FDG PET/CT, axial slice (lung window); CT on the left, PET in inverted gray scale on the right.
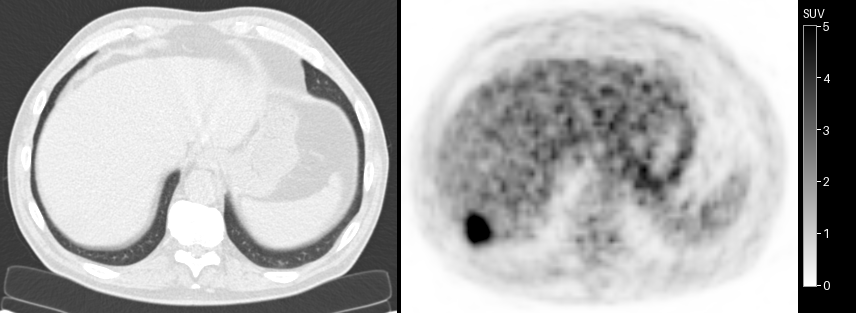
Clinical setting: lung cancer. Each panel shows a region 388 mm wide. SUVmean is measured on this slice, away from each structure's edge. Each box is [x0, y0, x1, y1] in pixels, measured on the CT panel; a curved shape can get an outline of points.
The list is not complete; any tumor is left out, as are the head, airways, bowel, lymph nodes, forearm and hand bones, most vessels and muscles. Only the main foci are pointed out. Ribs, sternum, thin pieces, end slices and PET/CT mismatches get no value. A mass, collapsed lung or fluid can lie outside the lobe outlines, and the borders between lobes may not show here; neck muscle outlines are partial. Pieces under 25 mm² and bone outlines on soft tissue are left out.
Lower chest and upper abdomen.
Anatomy and uptake:
- Liver: [38, 57, 265, 242]; SUVmean 2.5
- Left lower lobe: outline 349,102 363,137 359,210 334,240 333,246 319,258 291,269 258,266 227,235 224,196 227,193 231,196 234,210 245,229 266,247 297,247 330,230 346,212 357,187 357,140 351,123 335,104; SUVmean 0.6
- Right lower lobe: outline 92,56 63,86 43,123 37,140 34,173 46,213 71,243 111,247 134,240 147,229 154,218 164,179 172,171 179,170 179,182 166,210 162,239 148,255 125,266 92,261 61,246 44,221 30,187 33,134 50,93 70,69; SUVmean 0.6
- Left upper lobe: [301, 60, 348, 102]; SUVmean 0.5
- Spleen: [241, 174, 340, 244]; SUVmean 1.8
- Stomach: [224, 99, 299, 196]; SUVmean 2.5; in or next to it: peak SUV 5.0 in this picture
- Aorta: [184, 171, 220, 204]; SUVmean 1.9
- Inferior vena cava: [158, 150, 176, 165]
- Left deep back muscles: [201, 267, 260, 289]; SUVmean 0.7
- Right deep back muscles: [134, 260, 189, 286]; SUVmean 1.1
- Vertebrae (parts of two levels): [168, 202, 221, 247] and [178, 251, 186, 254] and [175, 255, 220, 275]; SUVmean 2.0
- Right ribs: [77, 49, 83, 56] and [33, 93, 45, 115] and [23, 146, 29, 169] and [29, 203, 43, 229] and [84, 265, 119, 278]
- Left ribs: [304, 48, 322, 68] and [355, 102, 368, 132] and [364, 163, 373, 190] and [337, 223, 357, 250] and [264, 273, 296, 281]
A focus of increased uptake lies in the chest, right of the midline, next to the liver and the right lower lobe, at [65, 213, 89, 243]; peak above SUV 5, the top of the scale.